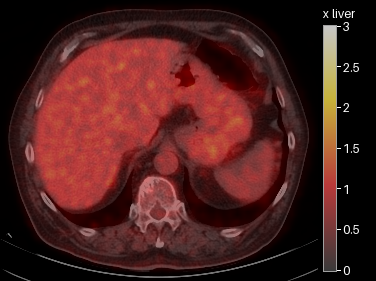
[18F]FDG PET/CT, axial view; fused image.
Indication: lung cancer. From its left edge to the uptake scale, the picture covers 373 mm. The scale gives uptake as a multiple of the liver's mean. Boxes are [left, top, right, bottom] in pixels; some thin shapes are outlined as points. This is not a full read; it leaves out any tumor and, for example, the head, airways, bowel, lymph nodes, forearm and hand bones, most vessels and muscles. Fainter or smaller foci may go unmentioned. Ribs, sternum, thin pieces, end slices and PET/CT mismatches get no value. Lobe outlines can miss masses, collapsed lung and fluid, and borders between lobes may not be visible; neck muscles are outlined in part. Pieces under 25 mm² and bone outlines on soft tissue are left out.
Lower chest and upper abdomen.
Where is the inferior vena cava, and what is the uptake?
At [120, 134, 140, 149]; mean uptake 0.9 times the liver's.
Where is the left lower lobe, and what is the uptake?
Outline 286,139 283,180 262,212 253,219 236,225 209,224 195,215 184,193 186,172 187,184 202,204 217,211 237,211 258,202 277,183 282,173 283,141 and [273, 94, 277, 102] and [279, 118, 282, 128]; mean uptake 0.2 times the liver's.
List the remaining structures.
Stomach: [170, 53, 251, 165]; mean uptake 1.0 times the liver's
Right deep back muscles: [97, 227, 153, 252]; mean uptake 0.4 times the liver's
Left deep back muscles: [165, 226, 217, 253]; mean uptake 0.3 times the liver's
Liver: [35, 38, 185, 208]; here 1.0 times the whole liver's mean
Spleen: [214, 139, 273, 199]; mean uptake 0.7 times the liver's
Vertebrae (parts of two levels): [136, 177, 179, 232] and [156, 239, 162, 247]; mean uptake 0.6 times the liver's
Right ribs: [36, 89, 42, 107] and [26, 143, 32, 162] and [41, 192, 55, 211] and [129, 205, 136, 218] and [79, 228, 95, 235]
Aorta: [154, 150, 177, 174]; mean uptake 0.8 times the liver's
Right lower lobe: outline 129,179 130,205 116,224 86,226 77,224 64,215 62,211 74,216 102,211 122,194; mean uptake 0.3 times the liver's
Left ribs: [277, 87, 284, 106] and [288, 132, 294, 149] and [274, 182, 286, 204] and [177, 203, 186, 218] and [221, 229, 241, 237]